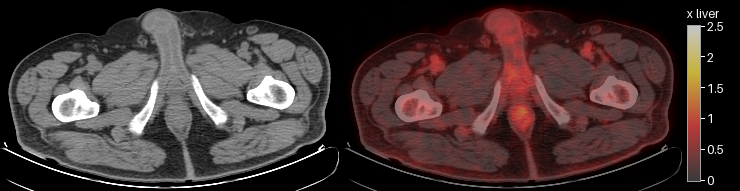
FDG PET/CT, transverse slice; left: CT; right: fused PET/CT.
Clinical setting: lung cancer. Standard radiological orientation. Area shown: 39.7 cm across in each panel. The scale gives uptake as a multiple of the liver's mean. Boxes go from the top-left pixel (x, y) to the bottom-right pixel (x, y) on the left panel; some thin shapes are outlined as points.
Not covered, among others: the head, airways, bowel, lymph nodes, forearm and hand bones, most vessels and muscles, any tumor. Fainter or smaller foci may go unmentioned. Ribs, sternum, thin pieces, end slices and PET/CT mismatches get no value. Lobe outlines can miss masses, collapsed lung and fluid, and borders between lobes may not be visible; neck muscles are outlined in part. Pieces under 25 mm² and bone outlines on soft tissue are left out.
Pelvis.
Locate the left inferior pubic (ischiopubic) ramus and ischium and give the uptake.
Outline (191, 75) (196, 78) (205, 96) (225, 113) (223, 122) (215, 123) (205, 111) (191, 84); mean uptake 0.3 times the liver's.
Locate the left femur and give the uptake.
At (248, 76) to (294, 108); mean uptake 0.4 times the liver's.
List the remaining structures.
Left gluteus maximus: (213, 120) to (303, 162); mean uptake 0.2 times the liver's
Right inferior pubic (ischiopubic) ramus and ischium: outline (154, 81) (157, 81) (157, 91) (151, 112) (141, 131) (135, 133) (130, 130) (130, 122) (146, 105)
Right femur: (52, 89) to (98, 122); mean uptake 0.5 times the liver's
Left iliopsoas: (254, 62) to (269, 78)
Right gluteus maximus: (50, 133) to (163, 169); mean uptake 0.2 times the liver's
Right iliopsoas: (72, 78) to (85, 89)